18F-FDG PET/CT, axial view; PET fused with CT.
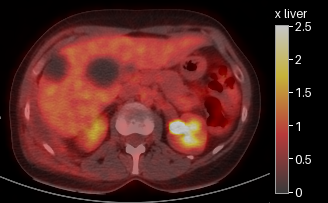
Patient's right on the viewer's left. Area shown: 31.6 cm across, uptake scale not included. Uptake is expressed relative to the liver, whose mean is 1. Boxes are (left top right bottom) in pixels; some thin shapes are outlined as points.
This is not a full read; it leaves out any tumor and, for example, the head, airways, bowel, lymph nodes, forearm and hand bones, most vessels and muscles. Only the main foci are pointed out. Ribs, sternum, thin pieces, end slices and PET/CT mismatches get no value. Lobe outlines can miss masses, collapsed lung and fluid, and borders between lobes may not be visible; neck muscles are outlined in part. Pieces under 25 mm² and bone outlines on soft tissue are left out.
Abdominal level.
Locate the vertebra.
At (116 119 153 135) and (126 145 143 173).
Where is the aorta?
At (141 90 153 105).
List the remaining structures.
Left ribs: (236 69 243 81) and (242 107 246 120) and (213 145 222 153)
Right kidney: (78 118 107 151); mean uptake 1.4 times the liver's
Stomach: (180 56 205 79); mean uptake 0.5 times the liver's
Right deep back muscles: (82 153 131 178); mean uptake 0.3 times the liver's
Liver: (37 31 207 137); mean uptake on this slice 1.0 times the whole liver's mean
Right ribs: (25 104 28 119) and (44 144 52 153)
Left kidney: (167 113 205 153); mean uptake 1.5 times the liver's
Inferior vena cava: (118 81 138 97); mean uptake 0.7 times the liver's
Left psoas: (154 120 159 138)
Left deep back muscles: (140 150 186 178); mean uptake 0.3 times the liver's
Right psoas: (111 126 116 140)
Pancreas: (139 71 184 101); mean uptake 0.7 times the liver's
Increased uptake in or close to the left kidney lies at (169 121 196 143); peak over 2.5 x liver, where the scale ends.